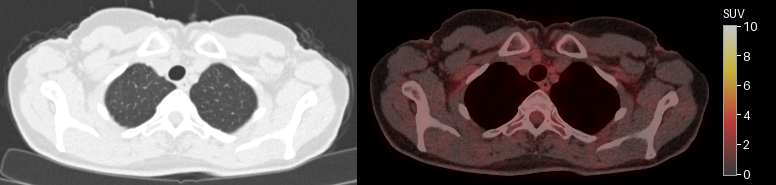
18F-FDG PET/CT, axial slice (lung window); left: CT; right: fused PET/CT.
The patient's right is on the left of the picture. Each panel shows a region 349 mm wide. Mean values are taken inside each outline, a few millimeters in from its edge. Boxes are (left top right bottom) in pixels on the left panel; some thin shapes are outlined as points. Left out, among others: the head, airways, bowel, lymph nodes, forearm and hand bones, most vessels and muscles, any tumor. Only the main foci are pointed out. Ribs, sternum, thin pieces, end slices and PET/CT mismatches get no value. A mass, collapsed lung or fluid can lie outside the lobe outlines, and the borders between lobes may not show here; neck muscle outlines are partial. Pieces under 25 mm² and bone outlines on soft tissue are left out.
The slice passes through the thoracic inlet.
[{"structure": "left upper lobe", "location": "(190 63 257 132)", "uptake": "SUVmean 0.5"}, {"structure": "right upper lobe", "location": "(105 62 175 127)", "uptake": "SUVmean 0.5"}, {"structure": "left deep back muscles", "location": "(179 133 206 152)", "uptake": "SUVmean 0.9"}, {"structure": "right deep back muscles", "location": "(142 130 170 151)", "uptake": "SUVmean 1.0"}, {"structure": "left clavicle", "location": "(196 35 225 57)", "uptake": "SUVmean 1.0"}, {"structure": "right clavicle", "location": "(137 33 168 55)", "uptake": "SUVmean 1.2"}, {"structure": "left scapula", "location": "outline 310,92 315,95 316,102 301,113 292,136 294,151 291,157 284,156 284,142 274,137 240,150 253,139 284,129 291,121 298,101", "uptake": "SUVmean 0.9"}, {"structure": "right scapula", "location": "outline 50,81 63,93 68,114 91,127 99,136 71,127 63,133 64,150 58,149 56,106 41,91 41,86", "uptake": "SUVmean 1.1"}, {"structure": "vertebrae (parts of two levels)", "location": "(161 90 190 107) and outline 165,110 170,110 166,117 173,128 177,128 184,120 179,110 186,110 190,121 204,128 207,137 201,137 190,129 182,129 175,135 166,127 159,127 147,135 142,134 145,127 162,118"}, {"structure": "right ribs", "location": "(105 64 126 83) and (99 105 107 118) and (150 107 160 123) and (122 125 146 135)"}, {"structure": "left ribs", "location": "(233 67 255 86) and (255 108 263 120) and (191 108 234 141)"}]